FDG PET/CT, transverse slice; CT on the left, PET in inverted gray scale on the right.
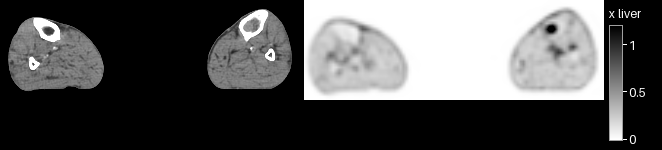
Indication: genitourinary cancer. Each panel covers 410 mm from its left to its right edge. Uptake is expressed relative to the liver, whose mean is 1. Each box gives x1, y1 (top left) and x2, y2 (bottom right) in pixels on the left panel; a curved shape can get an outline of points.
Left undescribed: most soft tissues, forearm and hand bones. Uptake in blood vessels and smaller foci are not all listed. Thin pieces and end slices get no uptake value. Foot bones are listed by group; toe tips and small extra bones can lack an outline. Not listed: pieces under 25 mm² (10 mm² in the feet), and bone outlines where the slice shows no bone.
The slice passes through the lower legs.
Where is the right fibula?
At x1=29 y1=57 x2=38 y2=69.
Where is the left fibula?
At x1=265 y1=49 x2=274 y2=60.
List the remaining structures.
Right tibia: x1=33 y1=18 x2=59 y2=41; about 0.2 x liver
Left tibia: x1=239 y1=10 x2=267 y2=40; about 0.3 x liver outside the focus
A focus of increased uptake lies in the left tibia, at x1=241 y1=24 x2=252 y2=33; peak above the display maximum of 1.2 x liver. Blood vessels and other physiologic uptake can look like this, as can disease.